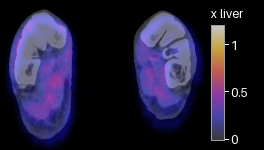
[18F]FDG PET/CT, transverse slice; fused image.
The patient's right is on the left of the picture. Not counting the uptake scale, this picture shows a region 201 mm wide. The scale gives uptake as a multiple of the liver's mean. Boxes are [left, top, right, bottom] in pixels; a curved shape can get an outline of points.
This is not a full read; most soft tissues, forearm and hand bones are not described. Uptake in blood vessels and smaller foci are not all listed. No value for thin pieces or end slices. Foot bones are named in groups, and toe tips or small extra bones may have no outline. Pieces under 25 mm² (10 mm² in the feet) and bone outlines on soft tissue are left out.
The slice passes through the ankles or feet.
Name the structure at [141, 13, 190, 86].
Left tarsal bones, mean uptake 0.1 times the liver's.
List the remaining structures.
Right tarsal bones: [14, 13, 65, 88]; mean uptake 0.1 times the liver's